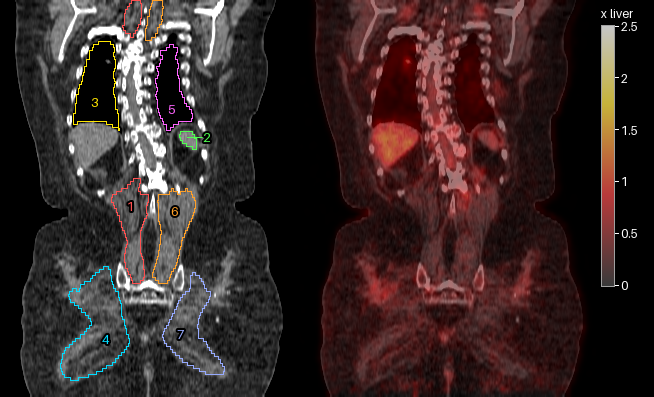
18F-FDG PET/CT, coronal slice; CT on the left, PET fused with CT on the right.
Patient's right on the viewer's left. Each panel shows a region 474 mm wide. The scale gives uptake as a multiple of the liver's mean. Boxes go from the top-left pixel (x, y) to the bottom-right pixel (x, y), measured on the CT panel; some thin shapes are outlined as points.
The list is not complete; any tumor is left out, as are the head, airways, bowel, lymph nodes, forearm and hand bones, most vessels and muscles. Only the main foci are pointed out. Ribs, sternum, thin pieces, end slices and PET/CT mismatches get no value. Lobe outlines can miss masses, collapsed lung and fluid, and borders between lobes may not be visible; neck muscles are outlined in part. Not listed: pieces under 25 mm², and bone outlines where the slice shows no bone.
The plane lies in the back part of the trunk.
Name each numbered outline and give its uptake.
1: right deep back muscles, mean uptake 0.3 times the liver's
2: spleen
3: right lower lobe, mean uptake 0.4 times the liver's
4: right gluteus maximus, mean uptake 0.3 times the liver's
5: left lower lobe, mean uptake 0.4 times the liver's
6: left deep back muscles, mean uptake 0.3 times the liver's
7: left gluteus maximus, mean uptake 0.3 times the liver's
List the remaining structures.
Liver: (72, 122) to (118, 168); mean uptake on this slice 1.0 times the whole liver's mean
Left ilium: (173, 266) to (183, 290); mean uptake 0.5 times the liver's
Right ilium: (116, 263) to (129, 287); mean uptake 0.5 times the liver's
Sacrum: (123, 281) to (173, 305); mean uptake 0.4 times the liver's
Left scapula: outline (218, 0) (222, 0) (222, 8) (217, 18) (214, 19) (214, 40) (211, 55) (208, 65) (204, 65) (204, 59) (207, 58) (210, 52) (212, 19) (209, 15) (201, 15) (200, 12) (194, 12) (194, 9) (197, 9) (198, 6) (208, 6) (209, 9) (213, 9)
Right scapula: outline (70, 0) (74, 0) (78, 9) (97, 9) (97, 12) (81, 12) (74, 19) (69, 37) (66, 38) (63, 44) (62, 58) (59, 58) (67, 28) (75, 15)
Vertebrae (parts of 13 levels): (144, 6) to (146, 12) and (141, 19) to (144, 27) and (136, 31) to (143, 40) and (120, 31) to (129, 40) and (149, 38) to (156, 46) and (127, 41) to (142, 52) and (122, 50) to (151, 68) and (122, 63) to (129, 74) and (135, 66) to (146, 80) and (122, 78) to (125, 90) and (135, 78) to (141, 90) and (136, 91) to (141, 102) and (123, 97) to (127, 112) and (139, 109) to (146, 127) and (127, 113) to (133, 127) and (140, 125) to (152, 140) and (131, 131) to (137, 143) and (152, 144) to (159, 155) and (136, 147) to (143, 162) and (138, 163) to (144, 174) and (144, 163) to (164, 190) and (163, 181) to (167, 193) and (142, 184) to (143, 190) and (176, 184) to (179, 193) and (150, 194) to (154, 212)
Right ribs: (89, 25) to (121, 40) and (116, 44) to (121, 52) and (81, 47) to (88, 55) and (117, 59) to (121, 71) and (76, 66) to (81, 77) and (116, 75) to (120, 87) and (71, 91) to (75, 102) and (118, 94) to (121, 102) and (122, 113) to (125, 121) and (67, 116) to (71, 124) and (125, 131) to (129, 140) and (69, 144) to (72, 152) and (130, 153) to (135, 162) and (78, 169) to (82, 174) and (97, 191) to (103, 196)
Left ribs: (166, 22) to (189, 30) and (157, 34) to (165, 43) and (179, 34) to (190, 43) and (181, 44) to (189, 55) and (151, 47) to (157, 58) and (147, 59) to (153, 71) and (182, 59) to (189, 71) and (144, 75) to (150, 83) and (182, 78) to (189, 87) and (144, 91) to (149, 99) and (188, 94) to (194, 105) and (145, 106) to (151, 115) and (199, 119) to (204, 130) and (151, 122) to (159, 130) and (159, 144) to (165, 152) and (202, 150) to (206, 158) and (200, 178) to (203, 183)